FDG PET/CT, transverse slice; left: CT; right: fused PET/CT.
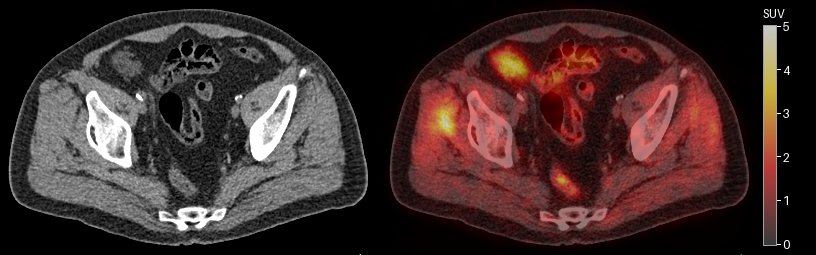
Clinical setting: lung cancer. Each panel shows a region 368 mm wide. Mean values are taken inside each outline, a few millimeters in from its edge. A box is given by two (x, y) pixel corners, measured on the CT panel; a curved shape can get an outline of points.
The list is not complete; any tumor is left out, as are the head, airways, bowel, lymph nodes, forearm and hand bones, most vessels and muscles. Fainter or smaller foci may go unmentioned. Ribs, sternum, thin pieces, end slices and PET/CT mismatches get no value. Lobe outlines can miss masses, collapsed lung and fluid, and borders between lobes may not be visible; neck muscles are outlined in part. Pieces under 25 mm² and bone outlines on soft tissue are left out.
The slice passes through the pelvis.
Structures:
- Left external iliac artery: (234, 95)-(241, 102)
- Right external iliac artery: (136, 90)-(146, 99)
- Left external iliac vein: (230, 104)-(240, 117)
- Right external iliac vein: (136, 101)-(146, 112)
- Left gluteus maximus: outline (336, 158) (341, 176) (332, 188) (288, 200) (246, 222) (228, 222) (228, 213) (264, 184) (323, 166); SUVmean 1.0
- Right gluteus maximus: outline (36, 157) (56, 172) (96, 181) (138, 198) (152, 210) (157, 225) (145, 226) (129, 217) (37, 191) (30, 179) (31, 163); SUVmean 0.8
- Left gluteus medius: (275, 90)-(338, 171); SUVmean 1.4
- Right gluteus medius: (33, 98)-(75, 171); SUVmean 1.6
- Left gluteus minimus: outline (307, 84) (317, 87) (318, 92) (306, 125) (289, 148) (279, 151) (295, 117) (299, 93); SUVmean 1.4
- Right gluteus minimus: outline (64, 93) (72, 96) (75, 120) (103, 162) (84, 156) (65, 134) (61, 102); SUVmean 1.8 outside the focus
- Left iliopsoas: (241, 67)-(295, 122); SUVmean 1.0
- Right iliopsoas: (77, 76)-(135, 120); SUVmean 1.0
- Left ilium: (250, 84)-(295, 160); SUVmean 1.2
- Right ilium and acetabulum: (87, 92)-(130, 166); SUVmean 1.2
- Sacrum: (159, 207)-(226, 229); SUVmean 0.7
Focal uptake at the edge of the right gluteus minimus, at (61, 116)-(68, 128): peak SUV 4.8 in this picture.